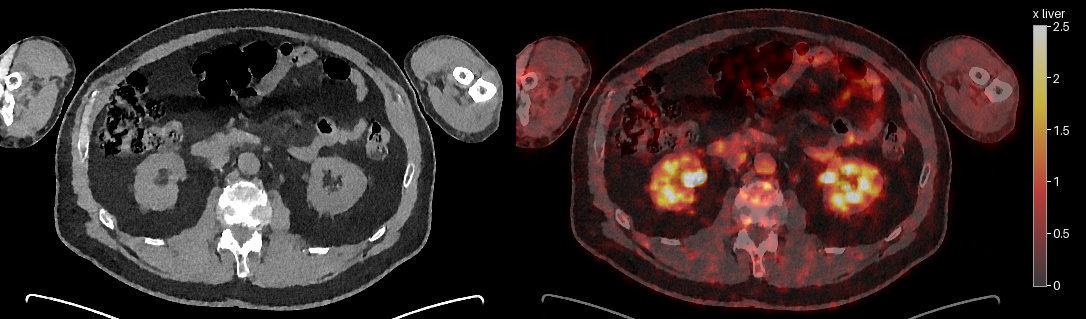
PET/CT with FDG, axial slice; CT on the left, PET fused with CT on the right.
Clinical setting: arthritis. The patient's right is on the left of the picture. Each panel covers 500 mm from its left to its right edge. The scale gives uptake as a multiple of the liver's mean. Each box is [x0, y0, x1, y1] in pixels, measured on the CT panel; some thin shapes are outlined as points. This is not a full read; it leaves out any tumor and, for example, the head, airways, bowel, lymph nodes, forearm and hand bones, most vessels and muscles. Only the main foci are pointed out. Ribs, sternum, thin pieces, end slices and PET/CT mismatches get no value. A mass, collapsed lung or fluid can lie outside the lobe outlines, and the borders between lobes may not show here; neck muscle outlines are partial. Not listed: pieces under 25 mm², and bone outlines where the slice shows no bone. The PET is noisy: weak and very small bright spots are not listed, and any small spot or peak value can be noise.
Abdomen.
The left kidney is at [308, 156, 367, 212], mean uptake 1.6 times the liver's. The right kidney is at [133, 153, 185, 209], mean uptake 1.5 times the liver's. The aorta is at [238, 152, 258, 174], mean uptake 0.9 times the liver's. The inferior vena cava is at [210, 153, 228, 168]. Left deep back muscles [249, 244, 337, 284]: mean uptake 0.3 times the liver's. The right deep back muscles are at [144, 242, 233, 281], mean uptake 0.3 times the liver's. Left psoas, [271, 193, 287, 229], mean uptake 0.1 times the liver's. Right psoas [200, 196, 214, 230]: mean uptake 0.3 times the liver's. Vertebrae (parts of two levels) [216, 183, 268, 249] and [252, 232, 261, 251] and [224, 238, 257, 277]: mean uptake 0.8 times the liver's. Right ribs: [78, 141, 88, 158] and [100, 210, 113, 227] and [146, 238, 163, 244]. The left ribs are at [403, 164, 413, 186] and [369, 227, 384, 240] and [309, 248, 328, 253].
On PET there is increased uptake at [304, 172, 318, 182], [318, 195, 326, 205] and [326, 177, 352, 201], in or next to the left kidney (highest among them: peak above 2.5 times the liver's mean, the top of the scale). Increased uptake in or close to the right kidney lies at [148, 186, 164, 201], [149, 163, 156, 171] and [166, 170, 190, 186]; highest among them: peak above 2.5 times the liver's mean, the top of the scale.